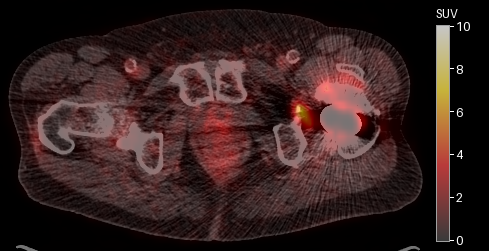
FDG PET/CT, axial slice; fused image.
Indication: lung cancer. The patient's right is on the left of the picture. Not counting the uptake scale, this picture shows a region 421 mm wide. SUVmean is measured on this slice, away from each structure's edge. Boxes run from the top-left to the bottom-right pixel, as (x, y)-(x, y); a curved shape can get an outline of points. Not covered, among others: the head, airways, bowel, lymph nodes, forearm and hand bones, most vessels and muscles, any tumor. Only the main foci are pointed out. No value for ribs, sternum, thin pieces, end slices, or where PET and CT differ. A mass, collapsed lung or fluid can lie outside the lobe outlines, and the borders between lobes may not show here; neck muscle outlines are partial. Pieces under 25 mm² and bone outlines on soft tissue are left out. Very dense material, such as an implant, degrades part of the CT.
Pelvic level.
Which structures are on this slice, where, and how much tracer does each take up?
| Structure | Location | Uptake |
|---|---|---|
| left femoral artery | (286, 50)-(299, 63) | - |
| right femoral artery | (124, 59)-(136, 72) | - |
| left femoral vein | (277, 56)-(288, 69) | - |
| right femoral vein | (135, 64)-(150, 78) | - |
| left gluteus maximus | (238, 154)-(390, 216) | SUVmean about 0.7 |
| right gluteus maximus | (43, 157)-(202, 216) | SUVmean about 0.7 |
| left iliopsoas | (300, 56)-(331, 83) | SUVmean about 1.2 |
| right iliopsoas | (90, 67)-(126, 93) | SUVmean about 0.9 |
| left pubic bone | (215, 59)-(246, 103) | SUVmean about 1.0 |
| left hip bone | (274, 122)-(307, 167) | SUVmean about 0.9 |
| right pubic bone | (169, 62)-(211, 106) | SUVmean about 1.0 |
| right ischium | (118, 128)-(162, 175) | SUVmean about 0.9 |
| left femur | (314, 76)-(378, 159) | SUVmean about 1.4 |
| right femur | (38, 100)-(131, 154) | SUVmean about 0.6 |
Further areas of uptake in the abdomen or pelvis: (294, 103)-(310, 125); peak SUV 6.8 in this picture.